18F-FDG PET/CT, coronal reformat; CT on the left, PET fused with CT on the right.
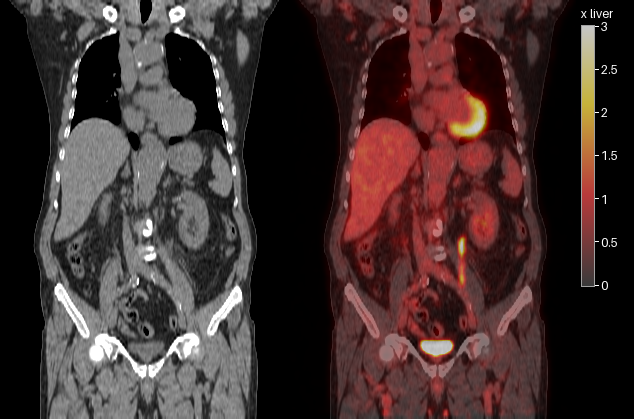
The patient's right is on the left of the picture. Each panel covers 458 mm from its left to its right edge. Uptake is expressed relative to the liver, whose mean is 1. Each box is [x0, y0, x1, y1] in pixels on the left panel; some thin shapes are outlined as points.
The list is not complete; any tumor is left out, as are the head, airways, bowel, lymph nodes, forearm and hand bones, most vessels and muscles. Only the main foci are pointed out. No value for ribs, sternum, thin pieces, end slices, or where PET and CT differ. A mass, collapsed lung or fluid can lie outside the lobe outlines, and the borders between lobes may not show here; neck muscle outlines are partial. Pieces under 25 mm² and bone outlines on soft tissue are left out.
The plane lies in the middle of the trunk.
Anatomy and uptake:
Left adrenal gland: [163, 175, 171, 187]
Right adrenal gland: [121, 159, 130, 177]
Urinary bladder: [128, 341, 163, 359]; peak above 3 times the liver's mean, the top of the scale
Left kidney: [179, 191, 208, 249]; mean uptake 0.8 times the liver's
Right kidney: [98, 194, 111, 224]
Liver: [54, 119, 130, 240]; here 1.0 times the whole liver's mean
Left lower lobe: [197, 100, 224, 137] and [169, 141, 176, 143]; mean uptake 0.3 times the liver's
Right lower lobe: [72, 109, 120, 127] and [128, 134, 138, 149]
Right middle lobe: [75, 88, 119, 112]; mean uptake 0.3 times the liver's
Left upper lobe: [166, 34, 215, 108]; mean uptake 0.3 times the liver's
Right upper lobe: [77, 34, 119, 90]; mean uptake 0.2 times the liver's
Spleen: [209, 147, 231, 196]; mean uptake 0.7 times the liver's
Stomach: [169, 144, 201, 174]; mean uptake 0.8 times the liver's
Left thyroid lobe: [148, 0, 160, 24]
Right thyroid lobe: [129, 0, 140, 24]; mean uptake 0.5 times the liver's
Myocardium: outline 173,97 186,97 187,100 190,100 195,106 196,118 193,127 187,133 177,133 176,137 169,137 168,133 161,133 158,125 163,125 164,128 181,128 182,125 186,124 188,118 187,106 183,105 182,102 172,102; mean uptake 2.4 times the liver's
Left atrium: [136, 91, 170, 121]; mean uptake 0.9 times the liver's
Right atrium: [123, 106, 143, 124]; mean uptake 0.7 times the liver's
Left ventricle: [161, 103, 187, 127]; mean uptake 1.2 times the liver's
Aorta: [137, 144, 164, 202] and [134, 44, 163, 65]; mean uptake 0.8 times the liver's
Left iliac artery: outline 155,269 160,275 163,275 167,284 172,288 183,318 177,312 171,294 168,293 165,287 155,284 155,281 152,280 151,275; mean uptake 0.8 times the liver's
Right iliac artery: outline 132,275 136,275 138,278 138,284 136,284 135,287 129,287 128,290 123,290 122,293 114,299 117,288 121,288 122,285 127,285
Left common iliac vein: [136, 260, 152, 277]
Left external iliac vein: [178, 316, 185, 327]
Right iliac vein: [109, 310, 116, 327]
Right common iliac vein: [127, 260, 135, 274]
Inferior vena cava: [122, 222, 133, 255] and [125, 122, 143, 130]
Portal and splenic vein: [185, 178, 192, 183]
Pulmonary artery: [139, 66, 161, 83]; mean uptake 0.8 times the liver's
Left gluteus minimus: [231, 303, 237, 315]
Right gluteus minimus: [58, 303, 69, 330]
Left iliopsoas: outline 164,250 187,281 193,297 194,309 197,313 205,303 211,303 223,291 228,294 227,302 220,306 218,312 213,313 204,331 206,341 211,341 212,344 220,344 220,365 212,377 207,377 202,365 207,352 202,335 197,334 196,330 188,330 186,327 186,319 180,300 177,299 164,262; mean uptake 0.3 times the liver's
Right iliopsoas: outline 111,266 114,266 115,269 115,287 113,299 109,303 106,330 104,334 92,334 89,325 70,299 70,294 75,294 76,297 91,306 92,310 99,310 103,281 and [73, 360, 91, 384]; mean uptake 0.3 times the liver's
Left ilium: outline 234,288 239,288 241,294 239,302 235,302 224,318 220,319 214,334 208,334 211,319 222,309; mean uptake 0.4 times the liver's
Left acetabulum and superior pubic ramus: [169, 335, 198, 359]; mean uptake 0.4 times the liver's
Left pubic bone: [149, 360, 163, 377]
Right acetabulum and pubic bone: outline 98,335 108,335 109,338 119,341 134,363 138,363 139,366 145,366 143,377 135,371 127,355 117,355 116,359 109,359 105,350 95,343 95,338; mean uptake 0.4 times the liver's
Right ilium: outline 56,285 61,285 64,288 70,302 82,316 88,331 88,337 82,337 75,322 65,309 64,303 57,299 54,290; mean uptake 0.5 times the liver's
Left clavicle: [170, 6, 184, 21]
Right clavicle: [103, 6, 116, 21]
Left femur: [192, 347, 198, 352]
Right femur: [89, 344, 104, 362]
Right ribs: [102, 28, 115, 37] and [86, 41, 91, 49] and [75, 59, 80, 68] and [73, 75, 77, 83] and [72, 91, 75, 99] and [69, 109, 73, 118] and [65, 125, 69, 137] and [60, 150, 64, 158] and [56, 172, 58, 180] and [54, 200, 57, 205]
Left ribs: [176, 28, 187, 37] and [198, 41, 204, 49] and [210, 56, 215, 65] and [214, 69, 218, 77] and [216, 88, 220, 96] and [218, 103, 222, 112] and [222, 119, 227, 130] and [227, 144, 231, 152] and [232, 166, 235, 174]
There is also increased uptake at [169, 238, 173, 252] (peak above 3 times the liver's mean, the top of the scale).